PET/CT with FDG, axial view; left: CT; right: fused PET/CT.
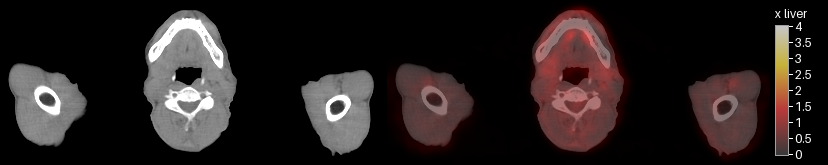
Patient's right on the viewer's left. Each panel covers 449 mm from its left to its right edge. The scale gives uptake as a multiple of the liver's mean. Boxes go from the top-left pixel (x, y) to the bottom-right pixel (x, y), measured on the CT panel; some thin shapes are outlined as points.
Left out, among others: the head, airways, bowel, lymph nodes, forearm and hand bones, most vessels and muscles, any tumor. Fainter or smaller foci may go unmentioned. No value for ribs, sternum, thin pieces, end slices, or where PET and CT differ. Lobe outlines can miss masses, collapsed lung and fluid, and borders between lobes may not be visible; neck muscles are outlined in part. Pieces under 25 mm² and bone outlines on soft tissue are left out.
Level of the middle cervical spine.
[{"structure": "left humerus", "location": "(326, 93) to (350, 120)", "uptake": "mean uptake 0.2 times the liver's"}, {"structure": "right humerus", "location": "(34, 85) to (59, 113)", "uptake": "mean uptake 0.3 times the liver's"}, {"structure": "cervical vertebrae (parts of two levels)", "location": "(165, 87) to (199, 119) and (186, 98) to (211, 116) and (201, 100) to (212, 108)", "uptake": "mean uptake 0.7 times the liver's"}]